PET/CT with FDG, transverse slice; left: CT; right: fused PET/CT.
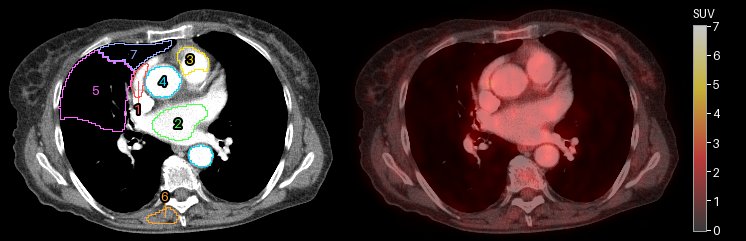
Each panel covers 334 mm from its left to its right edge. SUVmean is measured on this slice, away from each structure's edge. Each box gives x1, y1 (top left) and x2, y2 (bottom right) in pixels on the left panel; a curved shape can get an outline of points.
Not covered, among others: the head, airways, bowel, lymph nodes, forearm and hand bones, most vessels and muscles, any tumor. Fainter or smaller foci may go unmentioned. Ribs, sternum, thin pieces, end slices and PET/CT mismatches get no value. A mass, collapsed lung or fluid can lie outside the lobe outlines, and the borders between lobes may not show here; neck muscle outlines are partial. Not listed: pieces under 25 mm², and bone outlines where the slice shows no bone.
Thoracic level.
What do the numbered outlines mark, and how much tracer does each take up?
1: right atrium
2: left atrium, SUVmean 1.8
3: right ventricular outflow tract at its junction with the pulmonary artery, SUVmean 2.2
4: aorta, SUVmean 2.1
5: right middle lobe, SUVmean 0.5
6: right deep back muscles, SUVmean 1.1
7: right upper lobe
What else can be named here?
Left lower lobe: x1=200 y1=113 x2=285 y2=202; SUVmean 0.6
Right lower lobe: x1=62 y1=118 x2=171 y2=211; SUVmean 0.6
Left upper lobe: x1=195 y1=32 x2=285 y2=137; SUVmean 0.6
Pulmonary artery: x1=186 y1=70 x2=205 y2=83
Left deep back muscles: x1=188 y1=206 x2=221 y2=220; SUVmean 0.7
Left scapula: x1=281 y1=153 x2=313 y2=186
Right scapula: x1=37 y1=153 x2=65 y2=183
Sternum: x1=148 y1=27 x2=185 y2=41
Vertebrae (parts of two levels): x1=165 y1=157 x2=196 y2=191 and x1=166 y1=197 x2=198 y2=211 and x1=180 y1=215 x2=185 y2=225; SUVmean 1.6
Right ribs: x1=82 y1=38 x2=108 y2=56 and x1=54 y1=81 x2=61 y2=108 and x1=55 y1=127 x2=64 y2=152 and x1=71 y1=172 x2=105 y2=214 and x1=161 y1=187 x2=164 y2=198
Left ribs: x1=239 y1=35 x2=270 y2=60 and x1=285 y1=87 x2=290 y2=109 and x1=285 y1=126 x2=291 y2=148 and x1=262 y1=161 x2=282 y2=199 and x1=197 y1=183 x2=209 y2=201